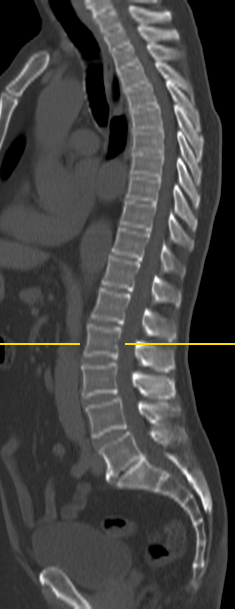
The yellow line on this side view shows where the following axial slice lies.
Level: L2.
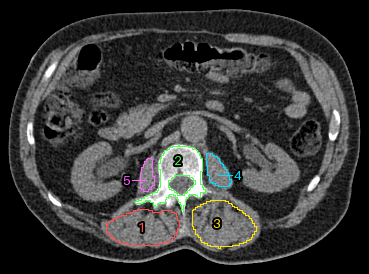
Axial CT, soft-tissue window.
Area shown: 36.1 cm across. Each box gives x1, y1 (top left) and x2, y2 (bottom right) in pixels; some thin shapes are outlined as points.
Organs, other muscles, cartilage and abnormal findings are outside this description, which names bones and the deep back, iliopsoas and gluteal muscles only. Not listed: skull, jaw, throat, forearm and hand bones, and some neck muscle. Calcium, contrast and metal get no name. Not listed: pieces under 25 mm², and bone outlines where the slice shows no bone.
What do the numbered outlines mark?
1: right deep back muscles
2: L2 vertebra
3: left deep back muscles
4: left psoas
5: right psoas
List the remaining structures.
Left 10th rib: x1=329 y1=129 x2=335 y2=138
Left 11th rib: x1=309 y1=175 x2=319 y2=188
Right 10th rib: x1=27 y1=123 x2=33 y2=142
Right 11th rib: x1=49 y1=195 x2=59 y2=204